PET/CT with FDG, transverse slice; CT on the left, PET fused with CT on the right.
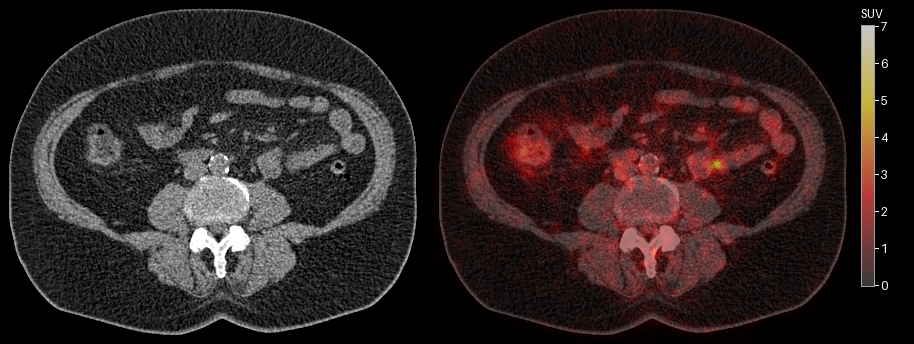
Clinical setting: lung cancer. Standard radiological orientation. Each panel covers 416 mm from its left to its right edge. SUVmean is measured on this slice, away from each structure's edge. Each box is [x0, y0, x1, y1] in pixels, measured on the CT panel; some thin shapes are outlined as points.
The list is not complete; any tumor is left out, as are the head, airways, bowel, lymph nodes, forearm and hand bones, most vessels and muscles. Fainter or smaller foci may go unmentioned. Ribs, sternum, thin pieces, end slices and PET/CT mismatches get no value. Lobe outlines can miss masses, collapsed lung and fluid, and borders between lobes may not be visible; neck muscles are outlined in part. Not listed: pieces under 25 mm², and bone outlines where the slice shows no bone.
The slice passes through the abdomen.
Aorta [209, 154, 228, 173]: SUVmean 1.6. Inferior vena cava, [184, 162, 207, 179], SUVmean 2.0. Left deep back muscles [231, 234, 291, 292]: SUVmean 0.9. The right deep back muscles are at [151, 244, 213, 293], SUVmean 0.9. Left psoas, [249, 182, 287, 223], SUVmean 0.8. Right psoas, [149, 185, 183, 229], SUVmean 0.8. Vertebrae (parts of two levels), [229, 179, 247, 196] and [231, 225, 250, 249] and [189, 228, 205, 250] and [197, 234, 242, 276], SUVmean 1.5.
There is also increased uptake at [282, 161, 289, 167] (peak SUV 5.1 in this picture), outside the named organs.